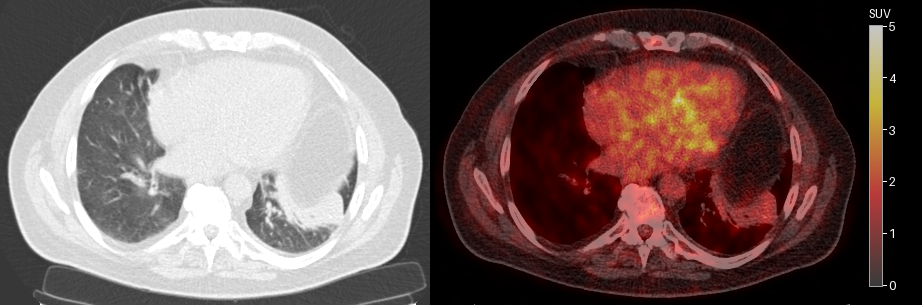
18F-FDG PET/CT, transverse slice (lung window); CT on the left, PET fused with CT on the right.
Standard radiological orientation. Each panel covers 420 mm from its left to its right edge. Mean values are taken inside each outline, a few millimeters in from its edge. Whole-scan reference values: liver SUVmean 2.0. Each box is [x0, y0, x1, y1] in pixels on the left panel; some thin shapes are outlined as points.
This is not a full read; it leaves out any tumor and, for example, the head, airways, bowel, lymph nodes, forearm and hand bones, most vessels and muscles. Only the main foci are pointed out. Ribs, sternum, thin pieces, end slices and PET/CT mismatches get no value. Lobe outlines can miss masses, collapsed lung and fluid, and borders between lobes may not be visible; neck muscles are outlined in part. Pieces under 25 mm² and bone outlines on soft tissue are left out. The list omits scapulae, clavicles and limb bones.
Thoracic level.
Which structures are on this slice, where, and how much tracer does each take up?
Outlined structures:
- Left lower lobe: outline 353,155 357,161 356,183 346,215 341,217 340,225 325,242 303,252 278,251 264,243 247,225 246,212 252,206 258,179 269,170 279,172 278,200 289,221 299,221 303,228 339,225 339,221 334,221 340,220 340,216 335,215 343,210 343,198 338,189 352,166; SUVmean 0.7, well below the liver
- Right lower lobe: [76, 118, 186, 243]; SUVmean 0.7, well below the liver
- Right middle lobe: [81, 64, 160, 148]; SUVmean 0.4, well below the liver
- Myocardium: outline 287,67 300,70 308,79 311,89 308,109 297,131 279,151 252,162 247,155 262,147 292,114 300,95 300,81 287,75 214,118 213,110 255,79; SUVmean 2.2, similar to the liver
- Left atrium: [172, 127, 246, 174]; SUVmean 1.9, similar to the liver
- Right atrium: [149, 79, 208, 142]; SUVmean 1.9, similar to the liver
- Left ventricle: [213, 76, 299, 154]; SUVmean 2.5, above the liver
- Right ventricle: [183, 59, 286, 112]; SUVmean 1.9, similar to the liver
- Aorta: [224, 173, 251, 198]; SUVmean 1.5, below the liver
- Left deep back muscles: [215, 250, 260, 274]; SUVmean 0.6
- Right deep back muscles: [158, 247, 205, 269]; SUVmean 0.8
- Sternum: [209, 35, 237, 50]
- Vertebrae (parts of two levels): [185, 186, 241, 257] and [205, 243, 216, 265]
- Right ribs: outline 112,61 114,62 100,79 100,82 92,90 85,102 81,103 90,81 99,70 and [67, 139, 75, 175] and outline 75,204 82,207 108,248 101,245 87,231 79,219 and outline 187,217 191,221 192,229 184,237 164,248 145,251 170,236
- Left ribs: [318, 64, 346, 100] and [357, 127, 366, 163] and [350, 187, 363, 219] and outline 232,221 258,245 290,260 316,252 327,244 332,245 306,265 295,268 280,266 248,254 229,232